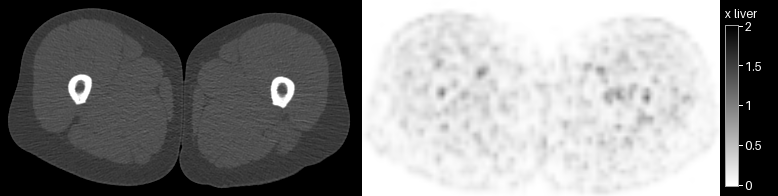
FDG PET/CT, axial view (bone window); left: CT; right: PET, darker meaning more uptake.
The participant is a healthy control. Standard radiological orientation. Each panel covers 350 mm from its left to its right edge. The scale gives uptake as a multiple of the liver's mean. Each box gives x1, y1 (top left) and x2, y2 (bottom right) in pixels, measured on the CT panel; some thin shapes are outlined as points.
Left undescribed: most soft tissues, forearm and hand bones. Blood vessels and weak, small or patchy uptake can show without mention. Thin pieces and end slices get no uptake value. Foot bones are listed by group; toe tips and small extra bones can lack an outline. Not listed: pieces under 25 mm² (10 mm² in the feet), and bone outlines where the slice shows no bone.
Thighs.
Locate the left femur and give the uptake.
At x1=270 y1=75 x2=295 y2=108; mean uptake 0.3 times the liver's.
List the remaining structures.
Right femur: x1=67 y1=73 x2=92 y2=104; mean uptake 0.3 times the liver's